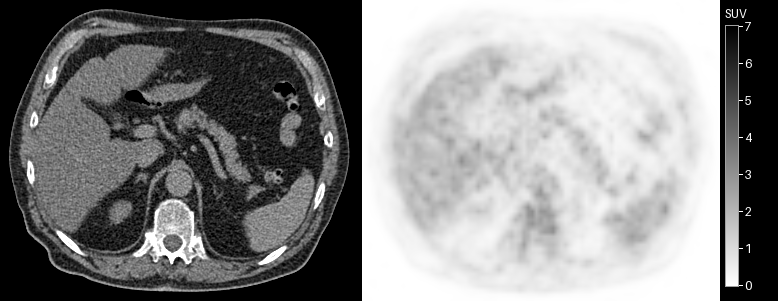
[18F]FDG PET/CT, axial slice; CT on the left, PET in inverted gray scale on the right.
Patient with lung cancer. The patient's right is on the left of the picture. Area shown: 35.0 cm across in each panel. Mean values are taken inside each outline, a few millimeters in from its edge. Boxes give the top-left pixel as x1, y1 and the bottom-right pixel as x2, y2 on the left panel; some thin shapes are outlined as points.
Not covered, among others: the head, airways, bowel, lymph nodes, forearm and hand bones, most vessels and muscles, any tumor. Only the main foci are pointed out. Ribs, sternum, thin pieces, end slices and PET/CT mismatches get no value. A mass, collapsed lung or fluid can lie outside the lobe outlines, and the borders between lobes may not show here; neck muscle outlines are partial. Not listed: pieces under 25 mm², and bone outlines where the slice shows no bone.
The slice passes through the abdomen.
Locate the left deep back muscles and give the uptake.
At x1=176 y1=261 x2=237 y2=280; SUVmean 0.7.
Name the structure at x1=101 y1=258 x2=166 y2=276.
Right deep back muscles, SUVmean 0.7.
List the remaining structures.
Inferior vena cava: x1=136 y1=152 x2=158 y2=166
Right adrenal gland: x1=135 y1=172 x2=147 y2=182
Pancreas: outline 185,107 203,110 207,120 214,120 234,137 238,159 246,166 249,180 242,182 228,173 218,141 206,129 197,125 178,128 175,118 and x1=248 y1=184 x2=261 y2=197; SUVmean 1.6, similar to the liver
Aorta: x1=165 y1=169 x2=192 y2=196; SUVmean 1.7, similar to the liver
Vertebra: x1=151 y1=200 x2=195 y2=263; SUVmean 2.3
Right ribs: x1=44 y1=75 x2=55 y2=85 and x1=30 y1=112 x2=37 y2=126 and x1=27 y1=160 x2=33 y2=183 and x1=56 y1=231 x2=81 y2=253 and x1=133 y1=234 x2=150 y2=256
Left ribs: x1=315 y1=94 x2=323 y2=108 and x1=325 y1=130 x2=332 y2=145 and x1=315 y1=183 x2=324 y2=208 and x1=195 y1=237 x2=206 y2=257 and x1=259 y1=246 x2=286 y2=263
Left adrenal gland: x1=213 y1=183 x2=218 y2=196
Liver: x1=33 y1=44 x2=166 y2=231; SUVmean 1.8
Spleen: x1=244 y1=170 x2=314 y2=251; SUVmean 1.8, similar to the liver
Right kidney: x1=108 y1=200 x2=132 y2=223
Portal and splenic vein: outline 198,134 204,135 214,146 218,162 226,175 224,179 216,173 210,155 199,140 and x1=133 y1=124 x2=157 y2=137
Stomach: x1=142 y1=80 x2=204 y2=103; SUVmean 1.9, similar to the liver